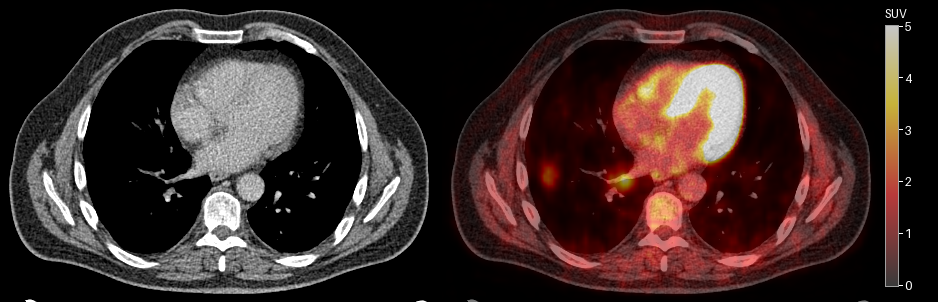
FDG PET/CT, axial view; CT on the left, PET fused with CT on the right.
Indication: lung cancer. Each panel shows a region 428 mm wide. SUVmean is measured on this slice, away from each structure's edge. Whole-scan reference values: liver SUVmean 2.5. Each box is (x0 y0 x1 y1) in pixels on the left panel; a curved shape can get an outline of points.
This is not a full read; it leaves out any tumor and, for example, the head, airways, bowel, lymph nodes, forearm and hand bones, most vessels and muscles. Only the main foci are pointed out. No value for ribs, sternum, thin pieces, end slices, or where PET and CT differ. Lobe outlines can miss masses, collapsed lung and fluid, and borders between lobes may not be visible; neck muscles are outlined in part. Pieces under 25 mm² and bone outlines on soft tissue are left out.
Chest.
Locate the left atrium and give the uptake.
At (195 128 264 171); SUVmean about 1.9, below the liver.
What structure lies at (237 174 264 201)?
Aorta, SUVmean about 1.7, below the liver.
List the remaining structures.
Right lower lobe: (83 145 210 253); SUVmean about 0.5, well below the liver
Right middle lobe: (85 42 202 151); SUVmean about 0.4, well below the liver
Myocardium: outline 268,63 282,63 293,69 302,94 301,113 293,138 287,147 274,153 268,153 265,148 282,135 292,107 291,85 282,73 268,73 247,107 226,113 246,80; over SUV 5, where the scale ends
Left ventricle: (226 72 291 147); over SUV 5, where the scale ends
Vertebrae (parts of two levels): (204 193 239 230) and (195 234 246 250) and (218 256 223 270); SUVmean about 2.5
Left lower lobe: (248 123 359 253); SUVmean about 0.6, well below the liver
Sternum: (195 29 242 42)
Right atrium: (168 89 214 142); SUVmean about 1.8, below the liver
Right deep back muscles: (174 248 216 272); SUVmean about 1.4
Left upper lobe: outline 262,40 290,43 325,63 338,77 355,122 331,128 289,155 305,131 305,77 297,62 278,47 239,47; SUVmean about 0.3, well below the liver
Left deep back muscles: (228 249 267 273); SUVmean about 1.2
Right ribs: (78 106 90 139) and (75 163 85 190) and (82 202 97 228) and outline 111,245 145,262 158,264 148,267 129,264 112,252
Left ribs: (308 47 315 53) and (356 112 367 150) and (354 177 365 205) and (334 217 351 244) and (275 256 313 265)
Left scapula: outline 397,177 398,183 394,191 377,212 370,219 365,220 382,196 385,188
Right scapula: outline 45,174 50,178 58,197 67,207 72,223 65,218 57,203 48,193 44,183
Right ventricle: (194 57 267 113); SUVmean about 2.6, similar to the liver
There is a focus of increased uptake in the right lung field, in or next to the right lower lobe (peak SUV 4.7 in this picture), at (178 176 187 185).